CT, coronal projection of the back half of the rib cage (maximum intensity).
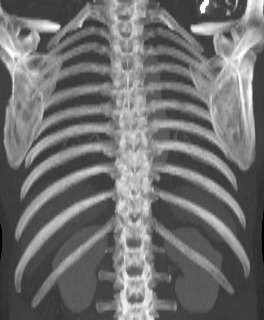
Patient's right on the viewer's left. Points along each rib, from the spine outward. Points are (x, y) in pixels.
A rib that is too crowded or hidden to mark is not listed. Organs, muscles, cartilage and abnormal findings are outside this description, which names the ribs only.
Right 1st rib: (76, 27)
Right 2nd rib: (54, 40)
Right 3rd rib: (96, 31) (75, 36) (55, 50)
Right 4th rib: (96, 46) (76, 51) (56, 62)
Right 5th rib: (97, 67) (77, 69) (56, 77)
Right 6th rib: (98, 88) (77, 91) (57, 97)
Right 7th rib: (100, 109) (79, 111) (59, 116)
Right 8th rib: (102, 126) (82, 129) (61, 135)
Right 9th rib: (104, 146) (83, 149) (63, 156)
Right 10th rib: (104, 168) (83, 174) (62, 184)
Right 11th rib: (104, 194) (83, 205) (62, 218)
Right 12th rib: (104, 230) (83, 249) (63, 265)
Left 1st rib: (155, 10) (175, 21)
Left 2nd rib: (154, 19) (196, 45)
Left 3rd rib: (154, 33) (175, 37) (197, 54)
Left 4th rib: (155, 50) (176, 53) (197, 65)
Left 5th rib: (156, 66) (177, 69) (198, 78)
Left 6th rib: (156, 86) (177, 86) (198, 94)
Left 7th rib: (158, 104) (179, 105) (201, 112)
Left 8th rib: (160, 123) (181, 125) (203, 133)
Left 9th rib: (162, 144) (183, 146) (204, 156)
Left 10th rib: (163, 166) (183, 172) (204, 183)
Left 11th rib: (162, 194) (183, 203) (204, 214)
Left 12th rib: (162, 230) (183, 247) (204, 262)